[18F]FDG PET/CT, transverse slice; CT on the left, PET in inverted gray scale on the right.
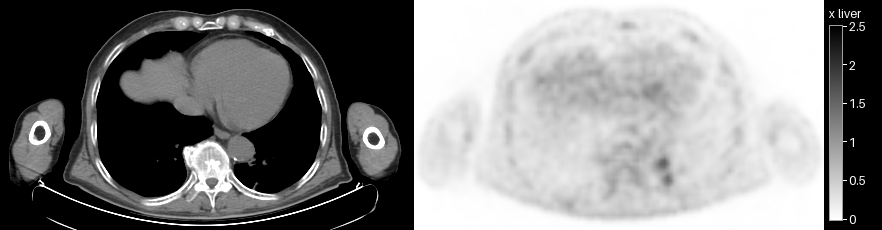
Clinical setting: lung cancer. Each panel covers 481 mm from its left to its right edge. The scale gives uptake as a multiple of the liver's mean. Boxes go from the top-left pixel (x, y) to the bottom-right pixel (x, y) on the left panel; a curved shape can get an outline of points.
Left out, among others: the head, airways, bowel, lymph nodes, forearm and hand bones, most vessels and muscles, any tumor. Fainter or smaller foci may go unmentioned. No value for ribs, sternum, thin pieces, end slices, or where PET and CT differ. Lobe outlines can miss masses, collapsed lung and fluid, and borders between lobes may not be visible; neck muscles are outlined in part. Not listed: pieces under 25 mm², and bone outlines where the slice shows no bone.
Lower chest and upper abdomen.
| Structure | Location | Uptake |
|---|---|---|
| liver | (121, 55) to (184, 101) | - |
| left lower lobe | (235, 119) to (320, 192) and (293, 64) to (300, 74) | mean uptake 0.4 times the liver's |
| right lower lobe | (97, 89) to (211, 196) | mean uptake 0.4 times the liver's |
| right middle lobe | outline (164, 32) (192, 32) (199, 34) (199, 38) (181, 50) (170, 47) (161, 54) (141, 57) (137, 65) (126, 66) (121, 70) (116, 80) (117, 88) (100, 97) (100, 85) (112, 62) (140, 39) | mean uptake 0.3 times the liver's |
| left upper lobe | outline (258, 33) (283, 44) (303, 62) (320, 103) (318, 122) (298, 118) (287, 118) (279, 122) (273, 120) (289, 100) (296, 82) (294, 74) (297, 75) (301, 67) (297, 63) (291, 66) (284, 53) (276, 45) (262, 40) | mean uptake 0.3 times the liver's |
| myocardium | outline (268, 52) (281, 56) (289, 67) (290, 84) (287, 94) (279, 109) (268, 120) (255, 126) (241, 126) (232, 116) (256, 116) (274, 103) (285, 81) (283, 64) (272, 57) (259, 63) (247, 79) (229, 95) (226, 109) (221, 103) (221, 91) (250, 62) | mean uptake 0.7 times the liver's |
| right atrium | (188, 70) to (217, 108) | mean uptake 0.8 times the liver's |
| left ventricle | (227, 58) to (284, 117) | mean uptake 0.7 times the liver's |
| right ventricle | (195, 40) to (267, 92) | mean uptake 0.6 times the liver's |
| aorta | (227, 135) to (254, 161) | mean uptake 0.7 times the liver's |
| inferior vena cava | (175, 96) to (202, 114) | mean uptake 0.8 times the liver's |
| left deep back muscles | (216, 194) to (254, 210) | mean uptake 0.4 times the liver's |
| right deep back muscles | (174, 194) to (208, 210) | mean uptake 0.5 times the liver's |
| left humerus | (363, 127) to (384, 151) | mean uptake 0.2 times the liver's |
| right humerus | (29, 121) to (49, 144) | mean uptake 0.2 times the liver's |
| sternum | (200, 21) to (220, 29) | - |
| vertebrae (parts of two levels) | (186, 146) to (230, 201) and (203, 189) to (226, 206) | - |
| right ribs | (106, 44) to (123, 64) and (92, 80) to (99, 103) and (91, 122) to (96, 143) and (96, 160) to (110, 182) and outline (193, 172) (196, 174) (196, 179) (190, 188) (180, 196) (156, 205) (140, 202) (141, 200) (162, 198) (176, 192) (188, 181) | - |
| left ribs | (265, 29) to (281, 41) and (303, 56) to (315, 76) and (317, 88) to (326, 110) and (321, 125) to (326, 144) and (301, 161) to (318, 184) and outline (230, 172) (245, 187) (258, 193) (278, 196) (274, 199) (262, 199) (245, 194) (228, 180) (227, 177) | - |